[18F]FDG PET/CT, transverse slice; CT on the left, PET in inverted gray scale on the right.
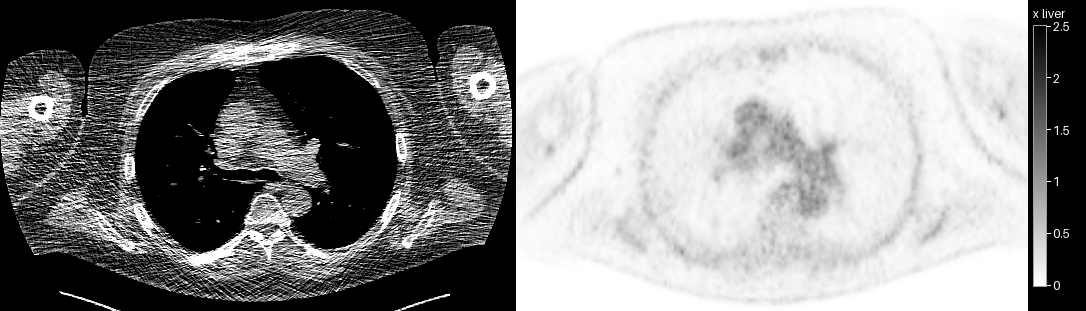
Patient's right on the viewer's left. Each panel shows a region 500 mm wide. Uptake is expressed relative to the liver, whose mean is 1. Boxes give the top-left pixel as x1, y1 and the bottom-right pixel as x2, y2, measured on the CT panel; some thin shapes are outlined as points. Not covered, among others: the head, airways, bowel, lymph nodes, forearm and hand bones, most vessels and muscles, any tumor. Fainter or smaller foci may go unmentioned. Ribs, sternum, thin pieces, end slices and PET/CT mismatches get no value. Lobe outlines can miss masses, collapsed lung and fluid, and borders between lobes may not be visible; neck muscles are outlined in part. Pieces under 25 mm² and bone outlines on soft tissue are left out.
The slice passes through the chest.
Anatomy and uptake:
- Left lower lobe: x1=295 y1=182 x2=389 y2=248; mean uptake 0.2 times the liver's
- Right lower lobe: x1=152 y1=185 x2=258 y2=251; mean uptake 0.1 times the liver's
- Left upper lobe: x1=256 y1=59 x2=393 y2=184; mean uptake 0.1 times the liver's
- Right upper lobe: x1=135 y1=71 x2=238 y2=213; mean uptake 0.2 times the liver's
- Aorta: x1=219 y1=105 x2=258 y2=139 and x1=281 y1=185 x2=309 y2=216; mean uptake 0.9 times the liver's
- Pulmonary artery: x1=254 y1=119 x2=322 y2=185; mean uptake 0.9 times the liver's
- Left deep back muscles: x1=274 y1=244 x2=313 y2=271; mean uptake 0.4 times the liver's
- Right deep back muscles: x1=228 y1=244 x2=264 y2=268; mean uptake 0.4 times the liver's
- Left humerus: x1=468 y1=72 x2=496 y2=99; mean uptake 0.2 times the liver's
- Right humerus: x1=28 y1=95 x2=54 y2=121; mean uptake 0.2 times the liver's
- Left scapula: outline 431,205 434,208 434,213 429,225 410,245 403,245 403,240 416,229
- Right scapula: outline 97,213 122,238 131,242 133,248 125,249 112,239 99,225 96,219
- Sternum: x1=242 y1=44 x2=274 y2=63
- Vertebrae (parts of two levels): x1=251 y1=193 x2=283 y2=224 and x1=272 y1=230 x2=282 y2=237 and x1=252 y1=231 x2=262 y2=237 and x1=252 y1=236 x2=281 y2=257; mean uptake 0.5 times the liver's
- Right ribs: x1=138 y1=81 x2=165 y2=115 and x1=125 y1=155 x2=134 y2=178 and x1=135 y1=204 x2=152 y2=234 and outline 248,218 250,230 230,255 225,254 202,263 188,258 220,249 246,228
- Left ribs: x1=346 y1=60 x2=376 y2=85 and x1=396 y1=133 x2=405 y2=161 and x1=380 y1=192 x2=399 y2=230 and outline 285,220 288,221 287,229 293,236 310,247 333,257 327,258 307,254 283,226